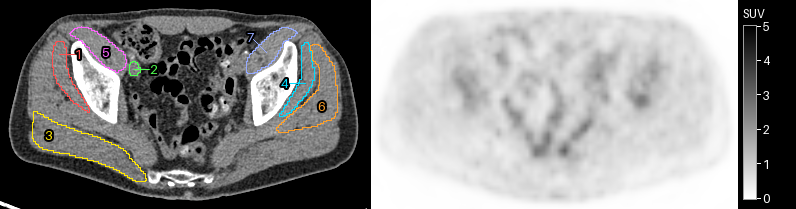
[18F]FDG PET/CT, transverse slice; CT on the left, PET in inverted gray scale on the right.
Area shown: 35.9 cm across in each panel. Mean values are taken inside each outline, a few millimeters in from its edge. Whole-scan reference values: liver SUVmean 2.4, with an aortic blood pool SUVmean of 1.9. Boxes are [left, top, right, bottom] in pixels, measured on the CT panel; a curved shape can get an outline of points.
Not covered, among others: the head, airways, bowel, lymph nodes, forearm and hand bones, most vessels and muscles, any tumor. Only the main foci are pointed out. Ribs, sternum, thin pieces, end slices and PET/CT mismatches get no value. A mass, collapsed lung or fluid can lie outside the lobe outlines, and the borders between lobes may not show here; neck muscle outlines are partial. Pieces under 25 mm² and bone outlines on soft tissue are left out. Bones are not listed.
Pelvis.
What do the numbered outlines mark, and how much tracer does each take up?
1: right gluteus minimus, SUVmean 0.7
2: right external iliac vein
3: right gluteus maximus, SUVmean 0.6
4: left gluteus minimus, SUVmean 0.7
5: right iliopsoas, SUVmean 0.8
6: left gluteus medius, SUVmean 0.7
7: left iliopsoas, SUVmean 0.8
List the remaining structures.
Left external iliac artery: [242, 50, 248, 56]
Right external iliac artery: [129, 53, 134, 60]
Left external iliac vein: [235, 54, 246, 73]
Left gluteus maximus: outline 332,119 335,140 328,149 279,161 241,180 222,180 222,176 253,148; SUVmean 0.6
Right gluteus medius: [30, 48, 71, 121]; SUVmean 0.8